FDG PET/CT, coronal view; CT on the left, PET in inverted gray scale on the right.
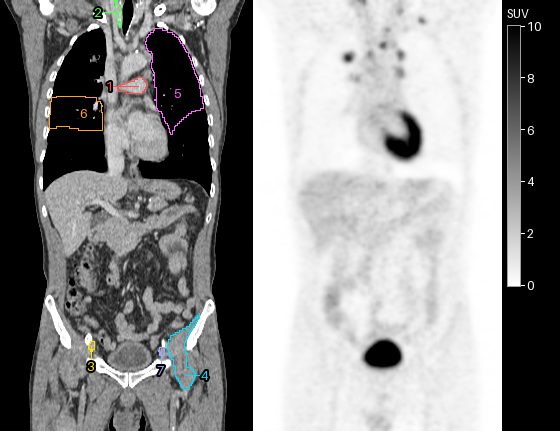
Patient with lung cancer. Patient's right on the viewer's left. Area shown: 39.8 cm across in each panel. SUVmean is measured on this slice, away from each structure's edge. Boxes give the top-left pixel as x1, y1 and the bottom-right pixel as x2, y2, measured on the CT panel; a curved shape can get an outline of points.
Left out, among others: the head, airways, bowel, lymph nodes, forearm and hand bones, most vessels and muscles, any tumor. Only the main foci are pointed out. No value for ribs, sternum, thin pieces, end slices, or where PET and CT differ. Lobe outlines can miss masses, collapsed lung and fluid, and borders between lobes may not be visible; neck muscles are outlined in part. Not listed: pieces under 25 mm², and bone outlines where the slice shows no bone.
The plane lies in the middle of the trunk.
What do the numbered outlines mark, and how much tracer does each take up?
1: pulmonary artery, mean SUV 1.8, similar to the liver
2: right lobe of the thyroid, mean SUV 1.3, below the liver
3: right external iliac or femoral vein
4: left iliopsoas muscle, mean SUV 0.8
5: upper lobe of the left lung, mean SUV 0.4, well below the liver
6: middle lobe of the right lung, mean SUV 0.5, well below the liver
7: left external iliac or femoral vein
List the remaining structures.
Bladder: x1=107 y1=343 x2=150 y2=370; peak above the display maximum of SUV 10
Gallbladder: x1=91 y1=216 x2=99 y2=224
Liver: x1=45 y1=171 x2=127 y2=256; mean SUV 2.1
Lower lobe of the left lung: x1=140 y1=109 x2=211 y2=192; mean SUV 0.3, well below the liver
Lower lobe of the right lung: x1=43 y1=127 x2=106 y2=188; mean SUV 0.3, well below the liver
Upper lobe of the right lung: x1=52 y1=28 x2=105 y2=96; mean SUV 0.4, well below the liver
Pancreas: x1=102 y1=216 x2=127 y2=250 and x1=150 y1=197 x2=167 y2=211; mean SUV 1.7, below the liver
Stomach with its contents: x1=140 y1=178 x2=180 y2=198; mean SUV 2.0, similar to the liver
Left lobe of the thyroid: x1=131 y1=0 x2=145 y2=23; mean SUV 1.5, below the liver
Heart muscle: outline 153,114 160,118 169,135 169,153 162,160 146,160 136,155 134,151 136,144 146,154 158,154 161,151 163,137 156,124 150,119; mean SUV 8.2, well above the liver
Left atrium: x1=117 y1=107 x2=149 y2=143; mean SUV 2.9, above the liver
Right atrium: x1=104 y1=111 x2=127 y2=149; mean SUV 1.6, below the liver
Left ventricle: x1=137 y1=120 x2=162 y2=153; mean SUV 8.7, well above the liver
Aorta: x1=121 y1=54 x2=146 y2=78; mean SUV 1.6, below the liver
Left iliac artery: x1=161 y1=339 x2=166 y2=348
Right iliac artery: x1=85 y1=334 x2=91 y2=342
IVC: x1=107 y1=148 x2=123 y2=183; mean SUV 0.9, below the liver
Portal or splenic vein: outline 93,199 108,202 119,212 120,216 112,215 97,203 83,205 84,202 92,201 and x1=147 y1=201 x2=152 y2=207; mean SUV 1.5, below the liver
Left gluteus medius: x1=206 y1=332 x2=216 y2=351
Left gluteus minimus: x1=199 y1=319 x2=211 y2=353; mean SUV 0.8
Right gluteus minimus: x1=48 y1=317 x2=55 y2=346
Right iliopsoas muscle: x1=63 y1=319 x2=85 y2=363 and x1=60 y1=369 x2=78 y2=387; mean SUV 0.8
Left pubis: outline 155,360 168,362 168,364 160,372 148,374 139,379 133,387 130,387 129,373 141,371; mean SUV 1.3
Left iliac bone: outline 207,300 211,300 213,308 204,320 203,327 196,337 194,346 188,348 187,341 197,325; mean SUV 1.1
Right iliac bone: outline 48,294 53,300 61,325 69,337 68,348 62,344 60,334 46,308 45,302; mean SUV 1.0
Right pubis: outline 88,360 103,360 103,363 112,369 120,373 126,373 126,385 123,387 117,379 106,372 99,372 88,363; mean SUV 1.2
Left clavicle: x1=154 y1=4 x2=164 y2=16; mean SUV 0.4
Right clavicle: x1=93 y1=9 x2=105 y2=21; mean SUV 0.6
Left humerus: x1=191 y1=0 x2=214 y2=14; mean SUV 0.6
Right humerus: x1=38 y1=0 x2=52 y2=14
Right ribs: x1=87 y1=24 x2=97 y2=31 and x1=70 y1=36 x2=76 y2=44 and x1=57 y1=56 x2=62 y2=65 and x1=49 y1=71 x2=55 y2=80 and x1=46 y1=88 x2=51 y2=98 and x1=45 y1=107 x2=49 y2=117 and x1=44 y1=127 x2=47 y2=138 and x1=40 y1=150 x2=44 y2=160 and x1=39 y1=176 x2=42 y2=188 and x1=42 y1=204 x2=45 y2=215
Left ribs: x1=157 y1=22 x2=167 y2=29 and x1=179 y1=36 x2=184 y2=44 and x1=192 y1=56 x2=196 y2=66 and x1=199 y1=75 x2=202 y2=85 and x1=203 y1=96 x2=208 y2=104 and x1=207 y1=114 x2=212 y2=125 and x1=208 y1=135 x2=213 y2=145 and x1=211 y1=157 x2=214 y2=170 and x1=210 y1=184 x2=214 y2=196 and x1=206 y1=212 x2=210 y2=222
There is a focus of increased uptake in the right lung field, in or next to the upper lobe of the right lung (SUV up to 8.4 here), at x1=89 y1=52 x2=100 y2=63. Focal uptake in the chest, near the midline, at x1=125 y1=41 x2=134 y2=50: SUV up to 6.3 here. A focus of increased uptake lies in the chest, left of the midline, next to the upper lobe of the left lung and the aorta, at x1=143 y1=51 x2=150 y2=59; SUV up to 5.7 here. Focal uptake in the lower neck, right of the midline, next to the right lobe of the thyroid, at x1=102 y1=0 x2=112 y2=5: SUV up to 5.1 here. There is a focus of increased uptake in the lower neck or upper chest, left of the midline, next to a left rib (SUV up to 5.0 here), at x1=165 y1=17 x2=171 y2=23. A focus of increased uptake lies in the chest, right of the midline, at x1=114 y1=51 x2=119 y2=59; SUV up to 4.6 here.